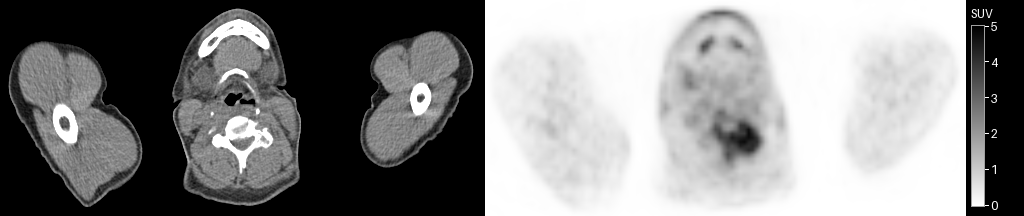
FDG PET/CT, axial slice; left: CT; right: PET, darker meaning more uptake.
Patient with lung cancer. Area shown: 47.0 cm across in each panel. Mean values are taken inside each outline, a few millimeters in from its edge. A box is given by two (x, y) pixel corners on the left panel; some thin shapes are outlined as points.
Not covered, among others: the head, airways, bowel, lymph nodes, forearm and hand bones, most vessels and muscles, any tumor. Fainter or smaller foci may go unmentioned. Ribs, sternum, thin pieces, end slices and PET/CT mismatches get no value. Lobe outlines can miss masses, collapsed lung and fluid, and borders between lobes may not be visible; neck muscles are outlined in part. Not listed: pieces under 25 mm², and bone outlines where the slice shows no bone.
Level of the middle cervical spine.
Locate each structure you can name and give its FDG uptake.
| Structure | Location | Uptake |
|---|---|---|
| left deep back muscles (part) | (251, 161)-(260, 171) | - |
| left humerus | (411, 82)-(430, 115) | SUVmean 0.7 |
| right humerus | (53, 103)-(77, 144) | SUVmean 1.0 |
| cervical vertebrae (parts of two levels) | (228, 117)-(247, 127) and outline (249, 122) (256, 123) (254, 130) (267, 131) (271, 142) (267, 147) (254, 147) (245, 157) (240, 172) (239, 157) (228, 147) (214, 146) (213, 137) (217, 134) (225, 137) (226, 127) (231, 133) (244, 133) | - |
A focus of increased uptake lies at the edge of the spine, at (234, 121)-(274, 153); peak SUV 4.8 in this picture. Focal uptake at the level of the middle of the neck, near the midline, next to the spine, at (229, 128)-(241, 133): peak SUV 3.7 in this picture. A focus of increased uptake lies at the level of the middle of the neck, over 4 cm in front of the spine, at (217, 42)-(222, 49); peak SUV 3.5 in this picture. At the edge of a vertebra, degenerative change or muscle can take up FDG; infection, inflammation or a tumor can look the same.